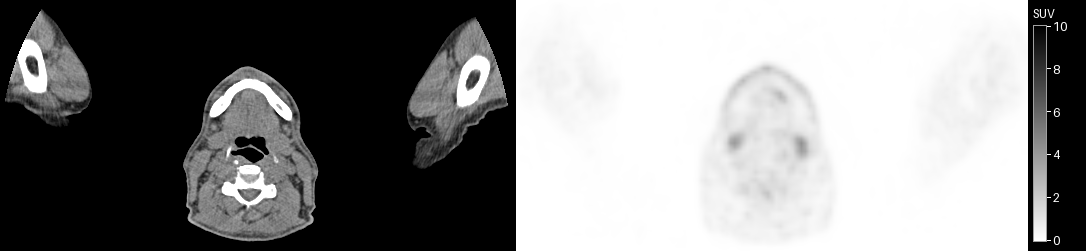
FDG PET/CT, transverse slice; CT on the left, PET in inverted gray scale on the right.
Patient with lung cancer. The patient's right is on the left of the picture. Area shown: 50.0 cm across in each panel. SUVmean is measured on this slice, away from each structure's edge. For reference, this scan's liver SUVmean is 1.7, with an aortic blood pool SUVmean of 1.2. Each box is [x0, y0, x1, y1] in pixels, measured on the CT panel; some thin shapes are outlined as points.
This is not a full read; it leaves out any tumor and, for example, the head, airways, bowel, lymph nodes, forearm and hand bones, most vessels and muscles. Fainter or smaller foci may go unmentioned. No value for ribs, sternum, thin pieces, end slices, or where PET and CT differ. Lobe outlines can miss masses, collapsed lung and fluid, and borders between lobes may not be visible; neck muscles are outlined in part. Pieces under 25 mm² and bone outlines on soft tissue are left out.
Level of the middle cervical spine.
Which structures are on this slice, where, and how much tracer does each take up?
| Structure | Location | Uptake |
|---|---|---|
| left humerus | [457, 55, 489, 107] | SUVmean about 0.6 |
| right humerus | [18, 40, 46, 93] | SUVmean about 0.5 |
| cervical vertebrae (parts of two levels) | [240, 166, 259, 174] and outline 260,173 263,185 273,184 276,189 273,197 263,197 248,208 234,195 224,194 224,183 234,184 239,176 244,183 253,184 | - |
A focus of increased uptake lies at the level of the middle of the neck, left of the midline, in front of the spine, at [279, 137, 291, 156]; peak SUV 4.3 in this picture. Focal uptake at the level of the middle of the neck, right of the midline, in front of the spine, at [213, 135, 225, 148]: peak SUV 3.8 in this picture.